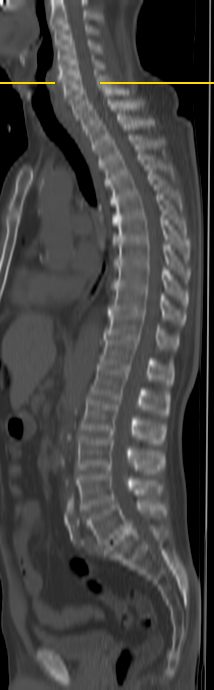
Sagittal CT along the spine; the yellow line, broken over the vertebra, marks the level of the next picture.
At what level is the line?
The line runs through the body of C6.
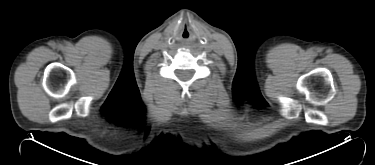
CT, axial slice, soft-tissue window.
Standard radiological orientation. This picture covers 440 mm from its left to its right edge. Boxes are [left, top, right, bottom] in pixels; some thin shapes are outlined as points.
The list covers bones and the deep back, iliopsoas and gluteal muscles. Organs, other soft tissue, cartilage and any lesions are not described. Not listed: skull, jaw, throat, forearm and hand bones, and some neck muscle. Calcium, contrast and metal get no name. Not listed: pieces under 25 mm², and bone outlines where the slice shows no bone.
| Structure | Location |
|---|---|
| C6 vertebra | outline 164,52 172,58 183,52 195,58 204,53 205,58 211,62 204,63 200,58 195,62 200,71 209,72 191,82 187,89 189,95 185,93 182,96 182,86 174,78 161,74 166,69 160,64 164,62 |
| part of C7 | [199, 67, 208, 70] |
| left clavicle | [279, 98, 299, 116] |
| right clavicle | [75, 97, 90, 114] |
| left humerus | [298, 68, 334, 105] |
| right humerus | [43, 62, 75, 100] |
| left scapula | [304, 101, 326, 123] |
| right scapula | [50, 99, 72, 120] |
| left deep back muscles (part) | [193, 93, 205, 106] |
| right deep back muscles (part) | [158, 88, 174, 104] |